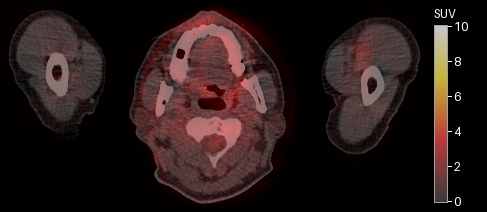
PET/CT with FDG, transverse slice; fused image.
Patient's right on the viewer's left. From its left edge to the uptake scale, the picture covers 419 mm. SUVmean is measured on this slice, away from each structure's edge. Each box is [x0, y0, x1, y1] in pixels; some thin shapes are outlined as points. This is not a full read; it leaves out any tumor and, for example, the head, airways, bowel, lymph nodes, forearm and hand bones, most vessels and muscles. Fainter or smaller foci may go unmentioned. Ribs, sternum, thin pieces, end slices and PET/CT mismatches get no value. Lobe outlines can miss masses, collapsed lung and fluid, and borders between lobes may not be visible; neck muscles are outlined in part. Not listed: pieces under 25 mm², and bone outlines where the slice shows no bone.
Level of the upper cervical spine.
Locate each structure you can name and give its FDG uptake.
The left humerus is at [361, 65, 383, 105], SUVmean about 0.6. Right humerus, [46, 52, 67, 96], SUVmean about 0.7. Cervical vertebrae (parts of two levels), [190, 117, 240, 147] and [186, 125, 189, 133] and [210, 151, 223, 165], SUVmean about 2.2.
A focus of increased uptake lies at the level of the upper neck, over 4 cm in front of the spine, at [200, 22, 205, 27]; peak SUV 2.9 in this picture.